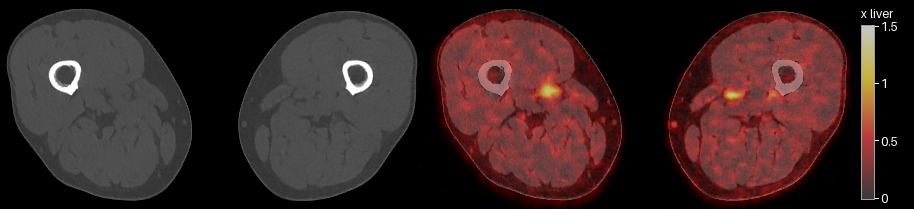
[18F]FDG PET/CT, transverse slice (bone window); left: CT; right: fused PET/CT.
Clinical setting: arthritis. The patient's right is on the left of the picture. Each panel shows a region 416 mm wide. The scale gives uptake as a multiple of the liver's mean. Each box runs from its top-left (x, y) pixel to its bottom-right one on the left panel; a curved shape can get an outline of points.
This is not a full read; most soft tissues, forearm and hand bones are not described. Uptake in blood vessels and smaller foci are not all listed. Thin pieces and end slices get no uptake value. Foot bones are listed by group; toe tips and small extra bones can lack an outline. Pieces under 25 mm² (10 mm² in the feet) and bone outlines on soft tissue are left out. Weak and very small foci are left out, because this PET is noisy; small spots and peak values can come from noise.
Thighs.
| Structure | Location | Uptake |
|---|---|---|
| left femur | (342, 58) to (374, 94) | about 0.2 x liver |
| right femur | (48, 58) to (82, 94) | about 0.2 x liver |
A focus of increased uptake lies in the right thigh, at (111, 84) to (128, 96); up to 1.4 x liver. A blood vessel, other physiologic uptake, inflammation or a lesion can look like this.